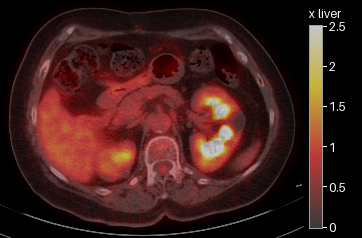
FDG PET/CT, transverse slice; PET fused with CT.
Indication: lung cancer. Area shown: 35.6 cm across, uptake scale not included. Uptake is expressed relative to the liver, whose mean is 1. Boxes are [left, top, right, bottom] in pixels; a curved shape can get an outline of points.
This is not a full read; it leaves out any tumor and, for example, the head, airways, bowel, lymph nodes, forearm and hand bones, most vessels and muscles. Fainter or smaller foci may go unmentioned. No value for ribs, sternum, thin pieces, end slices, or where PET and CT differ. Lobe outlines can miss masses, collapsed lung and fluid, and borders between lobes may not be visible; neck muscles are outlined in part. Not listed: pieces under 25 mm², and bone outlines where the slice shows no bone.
Abdominal level.
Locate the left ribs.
At [257, 75, 263, 86] and [270, 110, 273, 124] and [243, 163, 258, 175] and [198, 179, 208, 183].
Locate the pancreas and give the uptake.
At [115, 85, 183, 124]; mean uptake 0.7 times the liver's.
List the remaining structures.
Stomach: outline 165,53 173,54 182,61 184,71 179,80 174,83 161,83 143,77 120,98 103,97 104,91 110,87 143,77 152,59; mean uptake 0.5 times the liver's
Aorta: [151, 113, 170, 133]; mean uptake 0.7 times the liver's
Right deep back muscles: [110, 186, 158, 209]; mean uptake 0.3 times the liver's
Right kidney: [97, 140, 135, 181]; mean uptake 1.2 times the liver's
Liver: [38, 87, 102, 181] and [102, 81, 118, 86]; here 1.0 times the whole liver's mean
Portal and splenic vein: [165, 99, 173, 106]
Left deep back muscles: [170, 178, 216, 203]; mean uptake 0.3 times the liver's
Spleen: [233, 142, 258, 168]
Inferior vena cava: [128, 119, 139, 126]
Left kidney: [189, 86, 244, 171]; mean uptake 1.2 times the liver's
Vertebra: [145, 136, 190, 185]; mean uptake 0.6 times the liver's
Right ribs: [39, 60, 48, 78] and [32, 107, 35, 124] and [50, 166, 66, 181] and [130, 178, 137, 184] and [96, 188, 110, 194]
Increased uptake in or close to the left kidney lies at [201, 126, 231, 157] and [207, 98, 228, 117]; highest among them: peak above 2.5 times the liver's mean, the top of the scale.